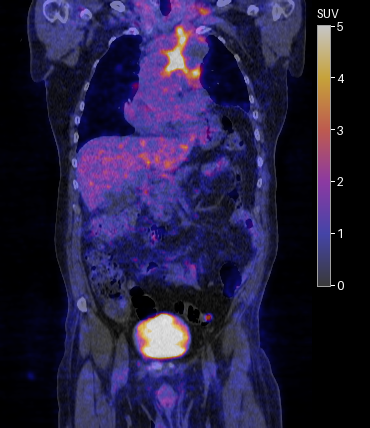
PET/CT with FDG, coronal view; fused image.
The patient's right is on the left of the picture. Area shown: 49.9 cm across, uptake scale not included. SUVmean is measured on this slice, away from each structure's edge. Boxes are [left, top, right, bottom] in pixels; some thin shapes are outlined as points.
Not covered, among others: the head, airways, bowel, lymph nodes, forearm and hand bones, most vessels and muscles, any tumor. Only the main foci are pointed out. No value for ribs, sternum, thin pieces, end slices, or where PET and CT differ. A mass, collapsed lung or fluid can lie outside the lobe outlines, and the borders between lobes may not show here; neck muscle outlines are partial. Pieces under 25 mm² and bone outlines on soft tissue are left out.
The plane lies in the middle of the trunk.
The bladder is at [167, 325, 182, 348], peak above the display maximum of SUV 5. The gallbladder is at [99, 191, 134, 211], mean SUV 0.6, well below the liver. Liver [77, 133, 195, 209]: mean SUV 1.7. Lower lobe of the right lung outline 96,126 97,128 112,126 118,130 132,130 128,134 118,134 117,132 116,134 93,136 79,145 77,149 79,131 85,128 95,128: mean SUV 0.4, well below the liver. The middle lobe of the right lung is at [80, 79, 130, 130], mean SUV 0.4, well below the liver. The upper lobe of the left lung is at [204, 36, 248, 108], mean SUV 0.3, well below the liver. The upper lobe of the right lung is at [93, 36, 140, 85], mean SUV 0.4, well below the liver. The pancreas is at outline 188,165 196,165 196,170 188,172 176,189 170,193 168,204 172,211 170,213 163,211 162,215 151,213 149,205 153,198 155,182 161,182 168,175 172,178 176,171, mean SUV 1.0, below the liver. Stomach with its contents [197, 115, 223, 149]: mean SUV 1.2, below the liver. Left lobe of the thyroid, [166, 0, 184, 27], mean SUV 1.4, below the liver. The right lobe of the thyroid is at [145, 2, 165, 29], mean SUV 1.1, below the liver. The heart muscle is at outline 192,90 204,92 208,98 208,104 203,114 200,114 187,127 174,129 167,116 170,116 172,120 179,124 187,124 200,108 202,101 199,98 190,98 189,100 181,100 179,98 185,92 191,92, mean SUV 1.1, below the liver. Right atrium [124, 90, 165, 134]: mean SUV 1.3, below the liver. Left ventricle [166, 99, 201, 123]: mean SUV 1.6, similar to the liver. The right ventricle is at [157, 126, 168, 134]. The aorta is at [139, 53, 171, 106], mean SUV 1.4, below the liver. Left external iliac or femoral artery at [206, 344, 215, 373]. Right external iliac or femoral artery: [112, 332, 123, 380]. Left femoral vein at [202, 355, 207, 373]. The right external iliac or femoral vein is at [119, 342, 128, 378], mean SUV 0.8, below the liver. Portal or splenic vein: [164, 186, 168, 189]. The pulmonary artery is at [169, 71, 187, 89], mean SUV 1.4, below the liver. Left iliopsoas muscle at [223, 319, 231, 350]. Right iliopsoas muscle [89, 315, 114, 367]: mean SUV 0.1. Left pubic bone near the pubic tubercle: [168, 362, 174, 367]. The right iliac bone is at [77, 297, 85, 311]. The right pubic bone near the pubic tubercle is at [147, 362, 160, 369]. The left clavicle is at [217, 0, 229, 7]. Right clavicle at [111, 0, 123, 10] and [146, 26, 150, 33]. Left humerus [272, 0, 293, 20]: mean SUV 0.5. Right humerus, [43, 0, 68, 22], mean SUV 0.7. The left scapula is at [248, 6, 256, 14]. Right scapula at [81, 9, 90, 20]. Right ribs: [122, 28, 138, 35] and [108, 38, 114, 44] and [94, 60, 98, 67] and [84, 83, 88, 91] and [80, 101, 83, 110] and [75, 116, 79, 125] and [74, 133, 76, 142] and [72, 160, 76, 168] and [73, 180, 76, 189]. Left ribs: [196, 26, 210, 33] and [218, 38, 224, 42] and [235, 54, 238, 61] and [244, 77, 248, 83] and [249, 96, 252, 102] and [253, 111, 257, 119] and [255, 130, 259, 140] and [258, 158, 262, 166] and [257, 178, 260, 187].
On PET there is increased uptake at [143, 313, 185, 358], in or next to the bladder (peak above the display maximum of SUV 5).
An area of increased uptake lies in the chest, left of the midline, covering [162, 26, 201, 80]; peak above the display maximum of SUV 5. There is a focus of increased uptake in the lower neck, left of the midline (SUV up to 3.5 here), at [199, 8, 207, 14]. Focal uptake in the chest, left of the midline, at [199, 38, 203, 40]: SUV up to 2.7 here.
There is also increased uptake at [140, 325, 142, 333] (SUV up to 4.2 here).